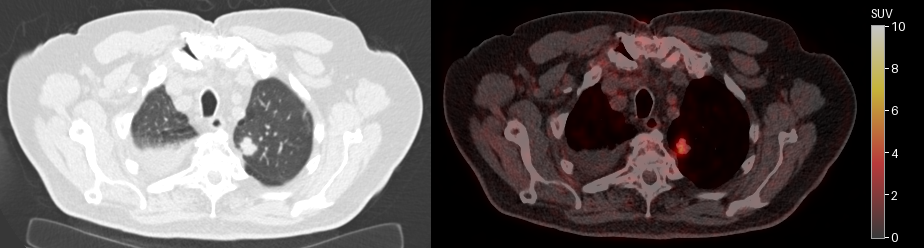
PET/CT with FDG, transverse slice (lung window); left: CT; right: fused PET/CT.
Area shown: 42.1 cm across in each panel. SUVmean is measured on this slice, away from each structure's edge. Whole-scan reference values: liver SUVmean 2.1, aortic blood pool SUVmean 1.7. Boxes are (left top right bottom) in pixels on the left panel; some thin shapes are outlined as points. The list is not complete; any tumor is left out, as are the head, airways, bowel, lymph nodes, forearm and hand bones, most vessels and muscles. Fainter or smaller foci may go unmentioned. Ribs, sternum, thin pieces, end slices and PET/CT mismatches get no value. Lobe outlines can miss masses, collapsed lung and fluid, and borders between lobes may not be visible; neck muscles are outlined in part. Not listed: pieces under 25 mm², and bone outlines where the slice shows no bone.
The slice passes through the chest.
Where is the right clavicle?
At (173 50 201 69).
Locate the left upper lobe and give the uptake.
At (233 77 312 183); SUVmean 0.4, well below the liver.
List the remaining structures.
Left scapula: outline 357,130 361,140 348,146 345,165 324,192 328,204 294,215 292,211 296,204 316,195 339,169 344,159 344,134; SUVmean 0.5
Vertebrae (parts of two levels): (196 133 233 163) and outline 203,164 228,164 230,181 238,186 223,192 214,201 213,215 211,199 202,189 183,188 182,185 198,176; SUVmean 1.1
Sternum: (183 34 244 60)
Left deep back muscles: (219 191 250 215); SUVmean 0.4
Right upper lobe: (131 85 197 147); SUVmean 0.6, well below the liver
Left lower lobe: (253 176 283 186)
Right ribs: (142 68 166 95) and (116 114 132 138) and (127 161 136 173) and (146 172 183 192)
Left clavicle: (228 55 242 66)
Right deep back muscles: (173 190 207 213); SUVmean 0.6
Left ribs: (251 50 275 76) and (290 76 309 98) and (315 125 323 141) and (307 156 318 172) and (233 164 245 178) and (262 193 287 199)
Right scapula: outline 79,120 91,130 96,164 101,172 108,179 124,180 134,185 144,197 144,209 140,208 139,195 120,183 102,184 101,200 97,203 87,200 85,194 94,187 95,175 85,147 69,135 70,128; SUVmean 0.7
Focal uptake in the left lung field, in or next to the left upper lobe, at (239 139 250 155): peak SUV 4.8 in this picture.